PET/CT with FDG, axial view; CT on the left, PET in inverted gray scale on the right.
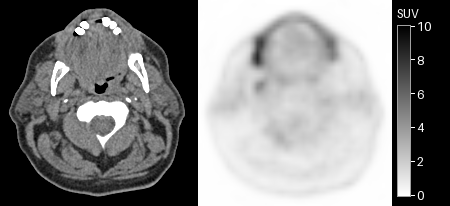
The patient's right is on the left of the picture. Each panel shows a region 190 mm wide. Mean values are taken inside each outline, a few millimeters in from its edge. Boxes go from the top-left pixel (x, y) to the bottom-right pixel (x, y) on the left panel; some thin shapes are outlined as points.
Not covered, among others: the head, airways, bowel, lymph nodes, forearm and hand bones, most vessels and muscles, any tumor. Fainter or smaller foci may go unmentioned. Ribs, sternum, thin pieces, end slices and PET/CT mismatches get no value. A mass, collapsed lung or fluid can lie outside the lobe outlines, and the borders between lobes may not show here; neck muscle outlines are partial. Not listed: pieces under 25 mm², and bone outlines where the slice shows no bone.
Level of the upper cervical spine.
Cervical vertebrae (parts of two levels) outline (98, 101) (119, 101) (127, 107) (124, 123) (111, 133) (104, 145) (98, 137) (105, 137) (115, 128) (115, 118) (111, 114) (95, 114) (88, 120) (81, 116) (83, 106) and (78, 106) to (82, 119): mean SUV 1.6.
A focus of increased uptake lies at the level of the upper neck, over 4 cm in front of the spine, right of the midline, at (53, 20) to (89, 68); SUV up to 8.4 here. Focal uptake at the level of the upper neck, over 4 cm in front of the spine, at (103, 18) to (139, 60): SUV up to 5.6 here. A focus of increased uptake lies at the level of the upper neck, right of the midline, in front of the spine, at (58, 81) to (66, 90); SUV up to 4.6 here.